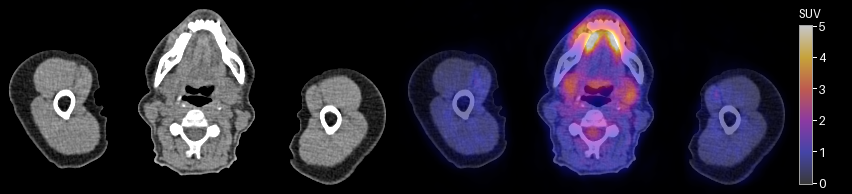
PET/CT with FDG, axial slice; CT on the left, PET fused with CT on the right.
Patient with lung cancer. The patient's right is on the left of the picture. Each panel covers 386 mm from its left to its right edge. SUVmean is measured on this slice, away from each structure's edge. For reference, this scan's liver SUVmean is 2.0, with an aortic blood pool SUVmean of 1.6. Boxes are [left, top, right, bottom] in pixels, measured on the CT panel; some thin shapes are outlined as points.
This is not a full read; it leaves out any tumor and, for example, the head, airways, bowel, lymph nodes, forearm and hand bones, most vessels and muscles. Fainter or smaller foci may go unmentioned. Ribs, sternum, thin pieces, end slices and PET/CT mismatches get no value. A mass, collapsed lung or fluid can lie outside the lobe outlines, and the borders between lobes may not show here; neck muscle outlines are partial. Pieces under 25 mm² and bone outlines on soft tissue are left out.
Level of the middle cervical spine.
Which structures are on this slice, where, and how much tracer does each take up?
Left humerus [320, 105, 340, 134]: SUVmean 0.6. Right humerus [54, 89, 74, 118]: SUVmean 0.7. The cervical vertebrae (parts of two levels) are at [186, 110, 202, 123] and [182, 118, 192, 126] and [196, 119, 207, 124] and outline 173,124 178,124 185,137 193,142 204,138 211,125 218,127 218,134 209,135 199,145 199,157 195,152 188,155 186,152 191,147 181,134 171,132.
Focal uptake at the level of the middle of the neck, over 4 cm in front of the spine, near the midline, at [174, 17, 230, 56]: peak above SUV 5, the top of the scale. There is a focus of increased uptake at the level of the middle of the neck, left of the midline, in front of the spine (peak SUV 3.4 in this picture), at [226, 88, 235, 101]. Focal uptake at the level of the middle of the neck, right of the midline, in front of the spine, at [166, 79, 175, 92]: peak SUV 3.1 in this picture. Focal uptake at the level of the middle of the neck, near the midline, in front of the spine, at [191, 82, 201, 87]: peak SUV 2.9 in this picture.